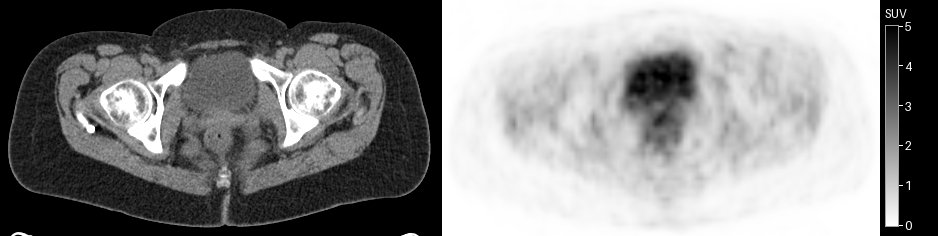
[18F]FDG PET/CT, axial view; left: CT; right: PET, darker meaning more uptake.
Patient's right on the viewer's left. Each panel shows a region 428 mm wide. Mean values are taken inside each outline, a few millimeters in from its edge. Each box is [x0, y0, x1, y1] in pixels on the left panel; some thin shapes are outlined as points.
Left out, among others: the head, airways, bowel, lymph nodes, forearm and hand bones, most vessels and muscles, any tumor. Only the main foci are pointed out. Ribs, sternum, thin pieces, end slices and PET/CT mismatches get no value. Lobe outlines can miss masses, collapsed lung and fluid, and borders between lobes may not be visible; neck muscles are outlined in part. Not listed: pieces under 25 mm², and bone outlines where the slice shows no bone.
Pelvic level.
Urinary bladder [182, 52, 256, 109]: peak above SUV 5, the top of the scale. Left femoral artery at [285, 48, 293, 54]. Right femoral artery: [140, 54, 150, 62]. Left femoral vein: [276, 49, 285, 60]. Right femoral vein at [150, 57, 159, 65]. The left gluteus maximus is at outline 367,120 375,123 375,131 369,142 352,156 269,187 246,190 248,172 275,163 286,155 307,151, SUVmean 0.8. The right gluteus maximus is at outline 71,128 113,141 148,163 195,172 204,180 204,191 191,193 168,187 82,153 69,142 68,129, SUVmean 0.7. Right gluteus medius [57, 78, 79, 122]: SUVmean 1.2. Right gluteus minimus at [79, 101, 84, 111]. Left iliopsoas, [291, 43, 327, 70], SUVmean 0.9. The right iliopsoas is at [111, 55, 142, 74], SUVmean 0.9. Left acetabulum, superior pubic ramus and ischium outline 254,57 279,71 292,74 285,86 285,104 316,118 316,124 293,144 283,147 286,125 279,97 269,80 259,79 251,71 248,58: SUVmean 1.4. Right acetabulum, superior pubic ramus and ischium, outline 180,61 187,65 187,74 181,84 171,85 162,95 161,151 154,153 128,129 147,120 156,111 156,95 148,83 159,80, SUVmean 1.4. The coccyx or lowest sacrum is at [219, 175, 229, 185]. Left femur, [288, 69, 340, 118], SUVmean 0.9. Right femur, [99, 79, 152, 128] and [79, 115, 93, 131], SUVmean 0.9.
On PET there is increased uptake at [188, 61, 246, 95], in or next to the urinary bladder (peak above SUV 5, the top of the scale).